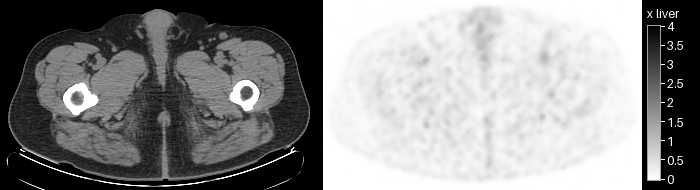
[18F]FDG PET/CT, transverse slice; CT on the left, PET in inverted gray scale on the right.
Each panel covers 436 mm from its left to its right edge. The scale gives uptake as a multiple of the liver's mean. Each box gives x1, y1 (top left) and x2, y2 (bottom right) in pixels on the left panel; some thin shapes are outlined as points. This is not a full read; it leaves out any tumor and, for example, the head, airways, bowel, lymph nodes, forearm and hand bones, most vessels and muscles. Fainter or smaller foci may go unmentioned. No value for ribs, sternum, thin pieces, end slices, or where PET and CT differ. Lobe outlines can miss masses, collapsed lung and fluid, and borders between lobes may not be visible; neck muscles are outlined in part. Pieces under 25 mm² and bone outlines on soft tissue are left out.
Upper thighs.
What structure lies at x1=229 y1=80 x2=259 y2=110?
Left femur, mean uptake 0.3 times the liver's.
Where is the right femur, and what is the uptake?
At x1=63 y1=82 x2=98 y2=114; mean uptake 0.3 times the liver's.
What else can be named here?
Right gluteus maximus: x1=55 y1=122 x2=137 y2=163; mean uptake 0.3 times the liver's
Left gluteus maximus: x1=195 y1=118 x2=269 y2=161; mean uptake 0.2 times the liver's